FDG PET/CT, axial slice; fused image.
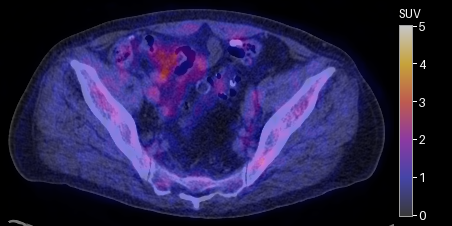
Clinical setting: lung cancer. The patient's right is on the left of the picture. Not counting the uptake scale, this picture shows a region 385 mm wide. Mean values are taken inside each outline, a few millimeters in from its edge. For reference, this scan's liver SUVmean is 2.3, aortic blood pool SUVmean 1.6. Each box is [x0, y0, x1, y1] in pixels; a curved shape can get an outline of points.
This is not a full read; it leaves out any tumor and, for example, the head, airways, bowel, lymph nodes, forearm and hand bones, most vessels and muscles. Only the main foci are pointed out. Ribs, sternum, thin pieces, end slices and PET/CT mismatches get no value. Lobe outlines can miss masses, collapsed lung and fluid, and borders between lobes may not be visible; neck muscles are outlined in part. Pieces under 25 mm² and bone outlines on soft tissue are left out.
Pelvic level.
The left iliac artery is at [246, 84, 254, 96]. Right iliac artery: [141, 76, 151, 89]. The left iliac vein is at [240, 96, 254, 118]. Right iliac vein: [145, 85, 159, 103]. Left gluteus maximus, outline 328,154 336,156 336,164 324,177 304,186 281,190 270,197 245,201 246,194 277,174, SUVmean 0.6. Right gluteus maximus outline 43,139 85,148 114,162 144,182 151,193 150,200 46,163 38,152 38,142: SUVmean 0.7. Left gluteus medius outline 348,88 354,96 354,124 350,135 331,149 294,163 280,164 309,130 331,115 337,97: SUVmean 0.8. The right gluteus medius is at outline 48,77 56,81 62,103 114,151 116,157 91,144 57,140 40,129 37,110, SUVmean 0.7. Left gluteus minimus, outline 332,77 342,79 345,89 336,97 324,118 291,143 289,137 315,109 323,87, SUVmean 0.7. The right gluteus minimus is at outline 63,67 70,71 82,100 107,130 108,140 95,132 64,96 58,81 58,70, SUVmean 0.8. Left iliopsoas, [257, 59, 322, 109], SUVmean 0.9. Right iliopsoas outline 80,51 134,77 140,87 137,103 131,107 123,106 94,68 78,60: SUVmean 1.1. Left ilium outline 326,68 334,70 317,91 310,113 288,136 273,160 248,184 248,164 258,149 261,131 269,117 300,89 306,79: SUVmean 1.4. Right ilium outline 71,61 93,68 103,86 130,114 137,141 147,154 147,175 140,175 131,159 115,144 108,128 86,103: SUVmean 1.3. Sacrum, [148, 161, 245, 207], SUVmean 1.2.